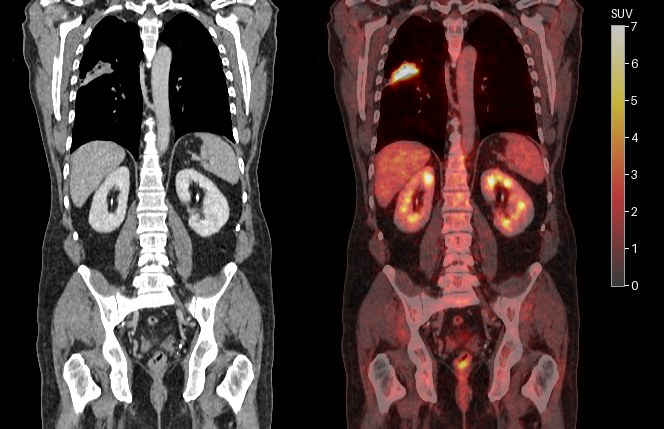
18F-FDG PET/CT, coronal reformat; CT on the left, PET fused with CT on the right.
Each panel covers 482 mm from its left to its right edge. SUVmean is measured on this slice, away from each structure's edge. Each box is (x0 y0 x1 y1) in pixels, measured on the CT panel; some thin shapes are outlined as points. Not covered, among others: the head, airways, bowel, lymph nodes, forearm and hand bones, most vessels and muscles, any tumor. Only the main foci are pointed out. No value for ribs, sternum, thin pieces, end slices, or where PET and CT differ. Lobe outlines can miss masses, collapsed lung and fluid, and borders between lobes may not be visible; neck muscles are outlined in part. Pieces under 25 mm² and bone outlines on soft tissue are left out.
The plane lies in the back part of the trunk.
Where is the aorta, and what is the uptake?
At (151 47 171 153); SUVmean 1.5.
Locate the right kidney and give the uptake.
At (88 165 128 231); SUVmean 3.0.
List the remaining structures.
Right upper lobe: (80 17 142 83); SUVmean 0.4
Right hip bone: outline 81,264 87,268 89,278 95,289 107,298 113,296 115,300 119,321 114,324 111,332 125,358 125,381 130,395 129,402 119,400 112,392 111,378 109,377 112,367 103,353 103,345 107,333 101,319 100,305 78,271; SUVmean 1.3
Left kidney: (176 169 228 235); SUVmean 2.8
Right clavicle: (66 0 81 5)
Left lower lobe: (169 67 233 141); SUVmean 0.4
Left ribs: (173 4 196 14) and (159 21 161 25) and (209 28 215 36) and (219 45 224 53) and (222 58 227 65) and (225 71 231 81) and (228 88 234 96) and (230 103 235 113) and (233 127 238 141) and (239 157 242 171) and (243 191 245 201) and (236 225 238 229)
Left deep back muscles: (156 0 165 3)
Left iliacus: (196 277 221 293); SUVmean 0.5
Right scapula: outline 63,17 66,17 67,21 80,17 80,21 64,37 58,92 59,119 57,119 53,108 51,88 54,56 58,56 60,50 59,26 and (41 0 58 6); SUVmean 1.0
Left gluteus medius: (223 272 258 351); SUVmean 0.8
Right gluteus minimus: (93 311 100 329)
Left femur: (217 354 252 411); SUVmean 0.8
Left upper lobe: (159 13 222 76); SUVmean 0.3
Sacrum: (116 290 173 317) and (188 302 191 312); SUVmean 1.9
Left ilium, acetabulum and ischium: outline 229,262 233,262 236,269 228,286 220,294 213,307 211,336 215,341 216,355 213,361 204,369 202,391 195,398 184,400 183,395 186,391 189,376 189,360 200,334 200,324 195,316 195,305 198,298 208,298 223,286 226,278 225,266; SUVmean 1.2
Right iliacus: (94 274 113 293)
Left gluteus minimus: (216 303 228 347)
Vertebrae (parts of 14 levels): (143 0 155 5) and (154 0 171 14) and (126 2 144 12) and (142 22 157 36) and (142 37 157 50) and (143 51 153 61) and (145 122 153 136) and (144 137 155 153) and (142 155 159 169) and (139 172 162 188) and (137 191 166 209) and (137 214 167 231) and (140 234 165 250) and (138 253 168 271) and (132 274 173 293); SUVmean 2.2
Right gluteus medius: (54 272 88 361); SUVmean 0.7
Left psoas: (167 202 189 274); SUVmean 0.8
Right ribs: (105 6 119 12) and (84 28 90 38) and (76 45 81 53) and (73 60 78 70) and (71 77 76 83) and (70 92 75 100) and (68 111 73 121) and (67 137 70 149) and (63 163 67 177) and (63 197 67 207) and (73 232 77 239)
Left scapula: outline 217,13 220,17 229,17 231,13 237,17 240,46 246,56 249,75 249,96 246,113 236,43 231,32 217,23 and (237 0 254 5); SUVmean 0.9
Left clavicle: (211 0 235 8); SUVmean 0.3
Spleen: (194 133 238 183); SUVmean 2.1
Liver: (70 141 124 207); SUVmean 2.6
Right lower lobe: (70 64 141 158); SUVmean 0.5
Right femur: (63 354 99 413); SUVmean 0.8
Right psoas: (115 202 135 273); SUVmean 0.8
Right deep back muscles: (127 0 142 3)
Increased uptake in or close to the left kidney lies at (181 174 196 188), (197 178 205 186) and (212 200 219 209); brightest of these: peak above SUV 7, the top of the scale. Increased uptake in or close to the right kidney lies at (95 197 103 211), (103 215 111 220) and (118 172 127 184); highest among them: peak above SUV 7, the top of the scale.
A focus of increased uptake lies in the right lung field, in or next to the right upper lobe, at (87 64 113 83); peak above SUV 7, the top of the scale.
Further areas of uptake in the abdomen or pelvis: (153 362 161 368); peak SUV 5.7 in this picture.